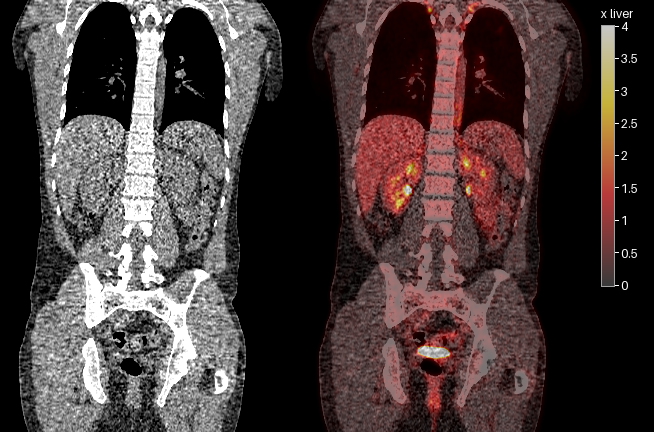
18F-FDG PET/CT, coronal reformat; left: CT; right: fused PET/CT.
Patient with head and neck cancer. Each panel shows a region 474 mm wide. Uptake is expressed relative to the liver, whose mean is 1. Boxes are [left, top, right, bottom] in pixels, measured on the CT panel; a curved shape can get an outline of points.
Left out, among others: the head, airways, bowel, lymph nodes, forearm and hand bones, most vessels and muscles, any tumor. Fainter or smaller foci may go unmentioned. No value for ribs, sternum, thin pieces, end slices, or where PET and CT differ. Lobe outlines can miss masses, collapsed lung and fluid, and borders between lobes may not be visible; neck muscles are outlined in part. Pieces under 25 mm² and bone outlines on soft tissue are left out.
The plane lies in the back part of the trunk.
| Structure | Location | Uptake |
|---|---|---|
| right adrenal gland | [117, 146, 121, 156] | - |
| left kidney | [159, 151, 197, 203] | mean uptake 1.4 times the liver's |
| right kidney | [79, 158, 120, 213] | mean uptake 1.6 times the liver's |
| liver | [56, 116, 123, 216] | mean uptake on this slice 1.0 times the whole liver's mean |
| left lower lobe | [159, 37, 222, 137] | mean uptake 0.3 times the liver's |
| right lower lobe | [64, 38, 135, 131] | mean uptake 0.3 times the liver's |
| left upper lobe | [164, 9, 222, 74] | mean uptake 0.2 times the liver's |
| right upper lobe | [73, 3, 133, 59] | mean uptake 0.2 times the liver's |
| spleen | [171, 123, 222, 179] and [163, 133, 183, 148] | mean uptake 0.8 times the liver's |
| stomach | [166, 130, 183, 143] | - |
| aorta | [155, 59, 165, 116] | - |
| left deep back muscles | [153, 0, 167, 11] | - |
| right deep back muscles | [132, 0, 147, 9] | - |
| left gluteus maximus | [194, 400, 221, 431] and [227, 350, 234, 362] | mean uptake 0.2 times the liver's |
| right gluteus maximus | [32, 303, 84, 431] | mean uptake 0.2 times the liver's |
| left gluteus medius | [190, 280, 234, 368] | mean uptake 0.3 times the liver's |
| right gluteus medius | [56, 267, 82, 326] and [50, 316, 55, 323] | mean uptake 0.2 times the liver's |
| left gluteus minimus | [195, 337, 208, 361] | - |
| left psoas | [153, 185, 176, 261] | mean uptake 0.2 times the liver's |
| left iliopsoas | [170, 275, 189, 298] | mean uptake 0.2 times the liver's |
| right psoas | [103, 185, 122, 244] | mean uptake 0.2 times the liver's |
| left ilium, acetabulum and ischium | outline 196,269 202,269 208,275 202,285 197,287 185,310 185,326 196,355 185,375 182,375 170,387 164,397 163,405 159,406 157,405 157,398 165,383 168,359 175,336 167,323 171,300 174,303 186,301 186,296 195,279 194,272 | mean uptake 0.4 times the liver's |
| right hip bone | [81, 337, 105, 403] | mean uptake 0.5 times the liver's |
| right ilium | [79, 262, 102, 328] | mean uptake 0.5 times the liver's |
| sacrum | [99, 283, 169, 320] | mean uptake 0.6 times the liver's |
| left femur | [214, 370, 227, 394] and [189, 360, 195, 368] | mean uptake 0.1 times the liver's |
| left scapula | outline 219,0 221,1 227,10 227,20 229,24 235,29 236,32 235,39 232,39 229,34 228,23 226,21 226,13 223,8 222,3 | - |
| right scapula | outline 68,0 72,0 67,7 64,27 59,34 57,33 56,25 65,17 65,9 | - |
| vertebrae (parts of 15 levels) | [140, 4, 158, 14] and [139, 15, 145, 24] and [153, 15, 161, 24] and [139, 32, 159, 49] and [137, 50, 158, 65] and [135, 66, 155, 80] and [134, 82, 153, 96] and [132, 98, 153, 113] and [129, 114, 152, 132] and [127, 135, 153, 151] and [125, 155, 153, 172] and [123, 176, 153, 195] and [123, 199, 152, 219] and [139, 223, 150, 235] and [123, 224, 132, 235] and outline 123,243 128,246 128,251 131,255 127,268 125,268 123,264 125,258 124,255 121,254 118,257 110,255 110,252 114,255 118,253 and [143, 246, 156, 266] and [117, 264, 130, 283] and [142, 265, 163, 283] and [106, 271, 111, 274] | mean uptake 0.8 times the liver's |
| right ribs | [114, 0, 120, 2] and [76, 12, 86, 28] and [131, 16, 134, 22] and [135, 31, 139, 39] and [67, 44, 71, 56] and [64, 64, 67, 75] and [62, 82, 65, 93] and [60, 104, 64, 118] and [55, 129, 59, 143] and [51, 154, 54, 166] and [52, 180, 53, 191] and [57, 206, 59, 214] | - |
| left ribs | outline 182,0 193,0 196,1 198,4 202,4 202,6 205,7 211,17 199,6 193,5 192,3 191,5 190,3 184,3 182,2 and [164, 15, 170, 22] and [160, 32, 163, 40] and [219, 37, 224, 49] and [225, 63, 228, 75] and [225, 85, 228, 97] and [223, 111, 227, 126] and [225, 141, 228, 156] and [226, 168, 228, 181] and [221, 198, 223, 205] | - |
On PET there is increased uptake at [162, 157, 169, 167], [165, 185, 169, 194] and [180, 170, 184, 176], in or next to the left kidney (highest among them: peak above 4 times the liver's mean, the top of the scale). Increased uptake in or close to the right kidney lies at [95, 190, 102, 207], [101, 185, 111, 195] and [106, 163, 116, 175]; highest among them: peak above 4 times the liver's mean, the top of the scale.
A focus of increased uptake lies in the chest, right of the midline, next to the right upper lobe and the right deep back muscles, at [127, 7, 131, 12]; peak uptake 3.0 times the liver's mean. There is a focus of increased uptake in the lower neck or upper chest, left of the midline, next to the left deep back muscles (peak uptake 2.3 times the liver's mean), at [168, 3, 176, 12].
There is increased uptake at [117, 346, 149, 358] (peak above 4 times the liver's mean, the top of the scale).